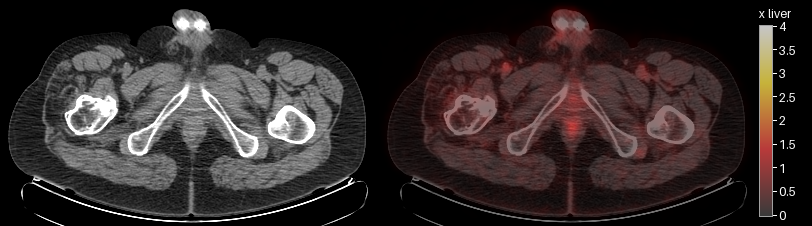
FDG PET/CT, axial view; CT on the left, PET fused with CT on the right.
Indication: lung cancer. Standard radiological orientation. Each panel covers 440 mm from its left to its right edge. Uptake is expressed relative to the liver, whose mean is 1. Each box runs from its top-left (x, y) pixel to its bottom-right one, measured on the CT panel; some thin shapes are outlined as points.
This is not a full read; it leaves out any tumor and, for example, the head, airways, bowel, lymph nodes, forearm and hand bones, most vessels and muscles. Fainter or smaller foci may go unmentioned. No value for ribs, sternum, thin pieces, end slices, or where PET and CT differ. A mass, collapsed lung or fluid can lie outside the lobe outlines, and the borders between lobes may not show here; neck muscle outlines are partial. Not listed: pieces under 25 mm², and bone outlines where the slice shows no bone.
Pelvic level.
Left gluteus maximus (212, 146) to (326, 188): mean uptake 0.2 times the liver's. The right gluteus maximus is at (52, 137) to (174, 187), mean uptake 0.3 times the liver's. The left iliopsoas is at (277, 89) to (290, 105). Right iliopsoas, (93, 77) to (112, 94), mean uptake 0.4 times the liver's. The left ischium and pubic bone are at outline (200, 84) (217, 100) (237, 128) (256, 137) (257, 148) (252, 155) (244, 157) (239, 153) (232, 136) (204, 100), mean uptake 0.3 times the liver's. Right ischium and pubic bone, outline (186, 84) (189, 86) (186, 96) (156, 129) (146, 152) (141, 155) (133, 154) (128, 148) (129, 135) (153, 123), mean uptake 0.3 times the liver's. The left femur is at (269, 105) to (315, 143), mean uptake 0.3 times the liver's. Right femur (65, 95) to (116, 134): mean uptake 0.4 times the liver's.